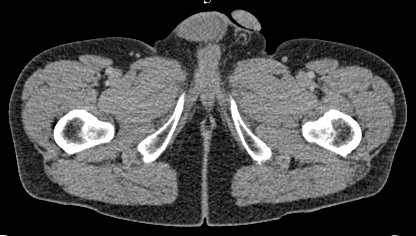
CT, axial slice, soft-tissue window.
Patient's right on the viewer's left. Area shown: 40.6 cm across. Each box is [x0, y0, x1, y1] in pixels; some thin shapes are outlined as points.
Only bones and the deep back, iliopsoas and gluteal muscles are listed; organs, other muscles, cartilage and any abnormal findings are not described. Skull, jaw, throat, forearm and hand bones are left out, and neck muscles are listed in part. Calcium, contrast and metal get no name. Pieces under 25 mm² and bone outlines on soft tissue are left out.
Pelvic level.
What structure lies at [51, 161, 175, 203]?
Right gluteus maximus.
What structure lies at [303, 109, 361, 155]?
Left femur.
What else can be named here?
Right ischiopubic ramus and ischium: outline 182,94 181,113 167,144 152,161 143,160 140,142 171,118
Right femur: [54, 109, 113, 153]
Left gluteus maximus: [234, 164, 356, 203]
Left ischiopubic ramus and ischium: outline 231,97 242,123 270,150 267,160 259,163 243,146 229,107